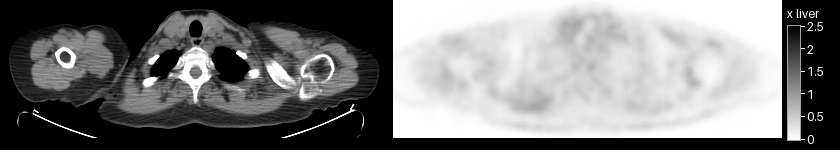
FDG PET/CT, axial slice; left: CT; right: PET, darker meaning more uptake.
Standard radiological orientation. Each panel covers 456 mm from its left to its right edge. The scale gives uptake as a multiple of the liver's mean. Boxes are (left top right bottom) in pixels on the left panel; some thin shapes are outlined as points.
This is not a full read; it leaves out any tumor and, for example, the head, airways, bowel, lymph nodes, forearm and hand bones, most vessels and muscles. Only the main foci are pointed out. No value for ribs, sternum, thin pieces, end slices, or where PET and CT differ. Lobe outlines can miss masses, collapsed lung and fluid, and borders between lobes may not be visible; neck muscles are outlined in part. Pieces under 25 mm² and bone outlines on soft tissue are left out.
Lower neck and top of the chest.
Structures:
- Upper lobe of the left lung: (213 48 247 81)
- Upper lobe of the right lung: (152 51 178 75)
- Left lobe of the thyroid: (195 17 210 33)
- Right lobe of the thyroid: (182 17 194 31)
- Left paraspinal muscles: (200 81 221 101); about 0.5 x liver
- Right paraspinal muscles: (168 81 191 100); about 0.5 x liver
- Left clavicle: (269 63 298 87)
- Left humerus: (301 54 333 85); about 0.1 x liver
- Right humerus: (55 47 74 67); about 0.3 x liver
- Left scapula: (299 78 319 97)
- Vertebrae (parts of two levels): (184 47 207 59) and outline 194,58 203,60 211,74 199,86 195,102 190,84 171,76 180,72 185,63
- Right ribs: (149 55 159 63) and (170 58 183 70) and (144 77 157 85)
- Left ribs: (236 52 245 58) and (208 60 214 66) and (248 70 258 78)